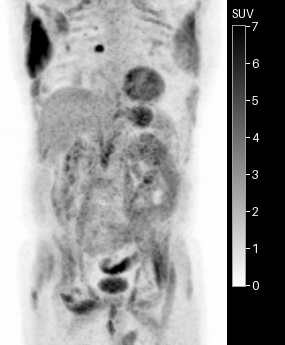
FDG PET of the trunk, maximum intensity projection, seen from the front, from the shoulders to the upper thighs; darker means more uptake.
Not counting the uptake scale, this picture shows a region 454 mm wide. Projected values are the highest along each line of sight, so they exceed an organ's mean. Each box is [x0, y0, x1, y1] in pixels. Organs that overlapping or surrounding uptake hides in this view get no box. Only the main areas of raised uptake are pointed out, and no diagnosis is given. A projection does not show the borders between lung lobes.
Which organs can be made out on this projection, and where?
Organs that stand out:
Heart: [87, 58, 167, 107]; peak SUV 6.7 in this picture
Liver: [37, 87, 134, 179]; projected value about SUV 2.5
Stomach: [91, 102, 156, 147]; peak SUV 6.5 in this picture
Right kidney: [56, 131, 92, 192]; peak SUV 5.2 in this picture
Left kidney: [125, 133, 166, 194]; peak SUV 6.2 in this picture
Urinary bladder: [92, 262, 133, 302]; peak above SUV 7, the top of the scale
An area of increased uptake lies at the level of the chest, 15 cm right of the midline, covering [22, 4, 53, 80]; peak above SUV 7, the top of the scale. A focus of increased uptake lies in the chest, right of the midline, at [92, 43, 104, 53]; peak above SUV 7, the top of the scale. Increased uptake over the left iliopsoas covers [151, 248, 166, 287] (peak SUV 6.3 in this picture). An area of increased uptake lies at the level of the chest, 16 cm left of the midline, covering [172, 10, 199, 75]; peak SUV 5.9 in this picture. There is a focus of increased uptake in the lower neck, right of the midline (peak SUV 4.7 in this picture), at [64, 0, 91, 16]. A focus of increased uptake lies in the chest, right of the midline, at [52, 11, 68, 36]; peak SUV 4.7 in this picture.
Further areas of uptake project over the abdomen or pelvis at [66, 299, 99, 315], [99, 137, 114, 168], [149, 146, 166, 161], [60, 293, 73, 303], [118, 257, 130, 267] and [109, 304, 116, 317]; highest among them: peak above SUV 7, the top of the scale.